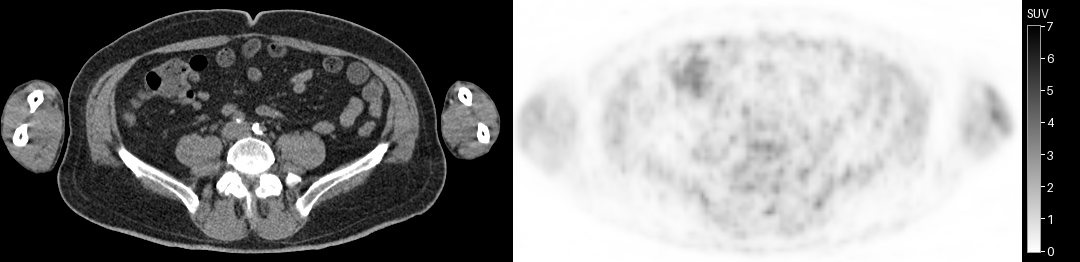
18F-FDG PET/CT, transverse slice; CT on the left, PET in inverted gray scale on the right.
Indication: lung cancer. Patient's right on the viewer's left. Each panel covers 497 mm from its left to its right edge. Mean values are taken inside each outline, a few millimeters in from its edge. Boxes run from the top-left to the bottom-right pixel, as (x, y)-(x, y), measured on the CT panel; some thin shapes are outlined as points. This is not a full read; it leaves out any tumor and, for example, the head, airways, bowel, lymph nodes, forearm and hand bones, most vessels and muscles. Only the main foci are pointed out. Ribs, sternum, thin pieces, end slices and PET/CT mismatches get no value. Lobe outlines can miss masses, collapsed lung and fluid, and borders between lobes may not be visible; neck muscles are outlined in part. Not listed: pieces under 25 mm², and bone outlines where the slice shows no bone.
Level of the iliac crests.
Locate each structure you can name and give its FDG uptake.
On this slice:
Left common iliac artery: (252, 123)-(267, 134)
Right common iliac artery: (232, 112)-(243, 122)
Left common iliac vein: (240, 123)-(251, 134)
Right common iliac vein: (221, 121)-(239, 139); mean SUV 1.3
Left paraspinal muscles: (260, 198)-(296, 237); mean SUV 1.1
Right paraspinal muscles: (200, 190)-(247, 237); mean SUV 1.0
Left gluteus medius: (321, 175)-(368, 202)
Right gluteus medius: (135, 178)-(176, 199); mean SUV 0.6
Left psoas muscle: (278, 134)-(322, 168); mean SUV 1.1
Right psoas muscle: (177, 135)-(220, 173); mean SUV 1.2
Left iliac bone: outline (381, 143) (388, 145) (379, 162) (329, 186) (311, 204) (307, 216) (301, 216) (295, 203) (315, 181) (351, 166); mean SUV 1.6
Right iliac bone: outline (121, 146) (147, 166) (188, 187) (199, 203) (194, 213) (171, 189) (127, 166) (118, 154); mean SUV 1.4
Vertebrae (parts of two levels): (228, 138)-(273, 173) and (217, 172)-(237, 189) and (262, 173)-(281, 188) and (287, 174)-(294, 184) and (226, 180)-(250, 206) and (257, 183)-(279, 197); mean SUV 2.0